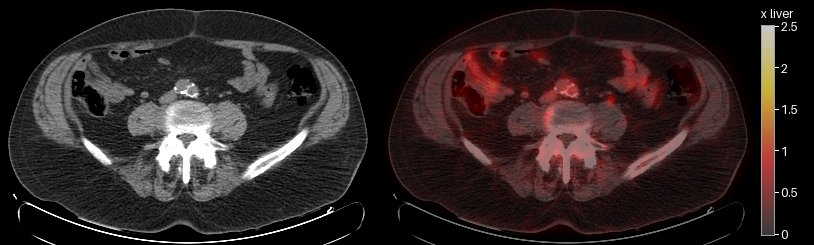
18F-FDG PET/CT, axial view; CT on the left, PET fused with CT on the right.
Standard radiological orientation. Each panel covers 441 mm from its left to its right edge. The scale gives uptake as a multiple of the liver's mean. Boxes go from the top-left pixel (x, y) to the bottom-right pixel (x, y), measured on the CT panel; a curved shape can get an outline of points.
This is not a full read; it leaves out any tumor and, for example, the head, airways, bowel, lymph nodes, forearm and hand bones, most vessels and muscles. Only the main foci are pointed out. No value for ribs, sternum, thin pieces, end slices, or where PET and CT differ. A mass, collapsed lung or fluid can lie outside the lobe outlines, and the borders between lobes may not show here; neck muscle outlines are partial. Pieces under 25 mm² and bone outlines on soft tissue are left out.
Level of the iliac crests.
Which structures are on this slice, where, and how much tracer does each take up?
The aorta is at (181, 80) to (189, 86). The left common iliac artery is at (187, 84) to (198, 97). The right common iliac artery is at (175, 82) to (187, 93). Inferior vena cava at (167, 92) to (174, 99). Left deep back muscles (192, 163) to (237, 199): mean uptake 0.3 times the liver's. The right deep back muscles are at (125, 160) to (179, 198), mean uptake 0.3 times the liver's. Left psoas, (214, 103) to (244, 139), mean uptake 0.2 times the liver's. Right psoas, (130, 103) to (161, 134), mean uptake 0.2 times the liver's. Left ilium, outline (304, 130) (307, 132) (305, 137) (292, 151) (260, 173) (250, 178) (244, 177) (249, 166) (276, 152), mean uptake 0.4 times the liver's. Right ilium at (84, 140) to (109, 162). Vertebra, outline (190, 125) (207, 125) (209, 136) (226, 146) (226, 149) (208, 152) (207, 158) (194, 149) (188, 156) (188, 180) (184, 182) (184, 158) (176, 150) (177, 144) (170, 149) (167, 168) (158, 157) (160, 150) (157, 147) (145, 147) (162, 141) (170, 133) (170, 128), mean uptake 0.3 times the liver's.